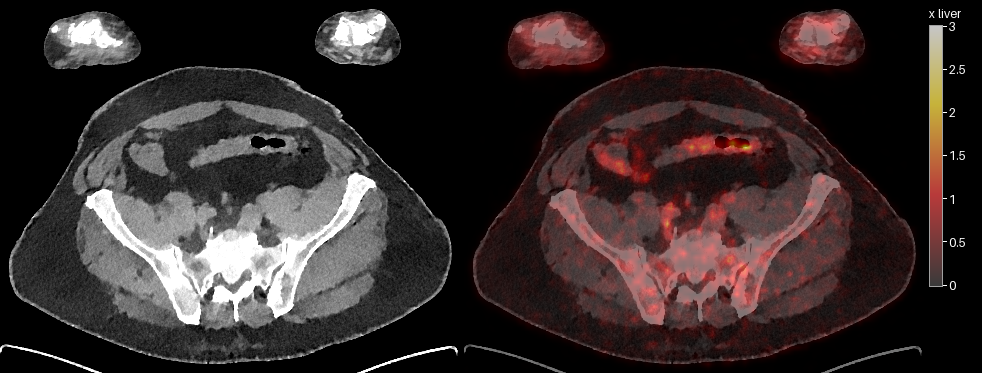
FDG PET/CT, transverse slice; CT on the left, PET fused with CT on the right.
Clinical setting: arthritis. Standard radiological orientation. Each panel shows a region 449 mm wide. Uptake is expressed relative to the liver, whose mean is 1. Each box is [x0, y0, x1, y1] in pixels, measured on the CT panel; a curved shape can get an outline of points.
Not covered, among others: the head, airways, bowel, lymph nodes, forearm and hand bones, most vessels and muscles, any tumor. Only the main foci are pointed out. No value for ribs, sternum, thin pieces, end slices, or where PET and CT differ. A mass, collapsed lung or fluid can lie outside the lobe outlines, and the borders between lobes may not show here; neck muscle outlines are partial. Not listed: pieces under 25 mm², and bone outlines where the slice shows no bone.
Pelvis.
Left iliac artery at [257, 192, 270, 213]. The right iliac artery is at [198, 205, 216, 217]. The left iliac vein is at [238, 212, 261, 230], mean uptake 0.6 times the liver's. Right iliac vein: [197, 217, 208, 237]. Left deep back muscles, [242, 295, 267, 324], mean uptake 0.2 times the liver's. The right deep back muscles are at [203, 302, 230, 325], mean uptake 0.3 times the liver's. Left gluteus maximus [300, 277, 368, 316]: mean uptake 0.2 times the liver's. The right gluteus maximus is at [109, 294, 171, 325], mean uptake 0.2 times the liver's. Left gluteus medius [302, 197, 384, 291]: mean uptake 0.2 times the liver's. The right gluteus medius is at [80, 226, 167, 304], mean uptake 0.2 times the liver's. The right gluteus minimus is at [95, 218, 100, 228]. Left iliopsoas [265, 175, 348, 236]: mean uptake 0.2 times the liver's. Right iliopsoas [115, 194, 194, 247]: mean uptake 0.2 times the liver's. Left ilium, outline 352,174 370,178 373,187 365,192 347,224 311,252 297,279 293,305 284,314 274,316 268,304 268,294 275,275 285,264 286,242 314,234 331,221 345,201, mean uptake 0.5 times the liver's. Right ilium outline 100,189 111,192 120,219 143,242 158,251 173,246 176,268 187,279 199,302 197,324 186,324 178,318 171,297 154,268 144,257 118,241 86,205 86,198: mean uptake 0.5 times the liver's. Sacrum [175, 234, 285, 314]: mean uptake 0.6 times the liver's.